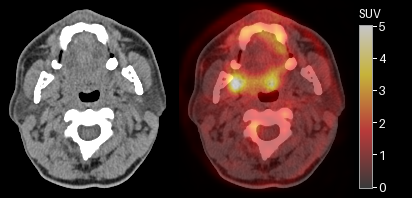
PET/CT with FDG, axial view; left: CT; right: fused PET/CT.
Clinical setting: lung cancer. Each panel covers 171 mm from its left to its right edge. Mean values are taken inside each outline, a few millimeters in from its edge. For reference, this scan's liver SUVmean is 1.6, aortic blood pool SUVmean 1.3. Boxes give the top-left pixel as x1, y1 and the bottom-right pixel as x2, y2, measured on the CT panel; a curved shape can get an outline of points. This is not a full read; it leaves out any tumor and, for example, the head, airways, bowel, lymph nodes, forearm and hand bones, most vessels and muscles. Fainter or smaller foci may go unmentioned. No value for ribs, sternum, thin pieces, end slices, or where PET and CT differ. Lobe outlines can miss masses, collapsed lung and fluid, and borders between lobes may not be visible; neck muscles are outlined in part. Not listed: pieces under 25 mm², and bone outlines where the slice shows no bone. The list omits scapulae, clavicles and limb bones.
Level of the upper cervical spine.
| Structure | Location | Uptake |
|---|---|---|
| cervical vertebra | x1=64 y1=108 x2=112 y2=160 | SUVmean 1.6 |
Focal uptake at the level of the upper neck, right of the midline, in front of the spine, at x1=48 y1=68 x2=103 y2=93: peak above SUV 5, the top of the scale. There is a focus of increased uptake at the level of the upper neck, over 4 cm in front of the spine, near the midline (peak SUV 3.3 in this picture), at x1=62 y1=25 x2=106 y2=52.